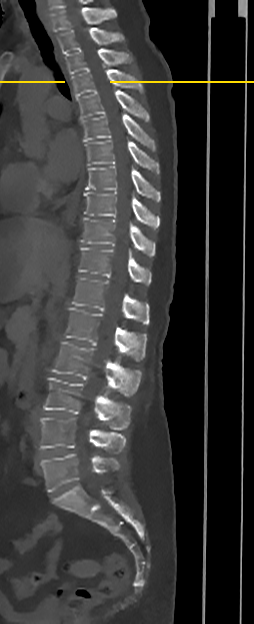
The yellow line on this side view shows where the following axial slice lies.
The slice is at T4.
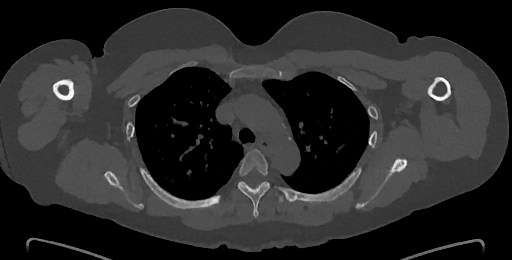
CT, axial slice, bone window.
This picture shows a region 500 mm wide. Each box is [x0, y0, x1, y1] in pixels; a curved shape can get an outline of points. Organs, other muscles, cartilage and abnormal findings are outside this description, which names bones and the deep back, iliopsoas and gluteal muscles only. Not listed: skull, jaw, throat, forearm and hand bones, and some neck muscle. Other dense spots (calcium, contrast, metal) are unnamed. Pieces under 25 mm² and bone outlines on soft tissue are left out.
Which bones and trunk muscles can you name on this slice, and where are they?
On this slice:
- T4: [238, 149, 267, 176] and outline 238,183 245,183 252,189 257,188 261,183 270,183 270,187 263,192 257,203 256,218 252,200 238,188
- Part of T5: [277, 194, 282, 201]
- Left rib 2: [337, 75, 356, 90]
- Left rib 3: [368, 106, 377, 119]
- Left rib 4: [369, 131, 376, 147]
- Left rib 5: outline 358,168 360,173 353,184 330,201 290,201 285,196 285,189 305,194 331,191
- Right rib 2: [169, 62, 196, 74]
- Right rib 3: [127, 94, 139, 107]
- Right rib 4: [126, 122, 134, 141]
- Right rib 5: outline 140,166 172,197 188,202 206,200 214,195 221,196 220,199 207,207 175,207 149,187
- Sternum: [229, 66, 280, 78]
- Left humerus: [428, 76, 450, 101]
- Right humerus: [52, 79, 74, 100]
- Left scapula: outline 396,159 406,159 406,167 401,172 394,173 384,183 372,201 363,207 356,207 358,203 366,202 375,195
- Right scapula: [104, 171, 142, 209]
- Left paraspinal muscles: [260, 194, 296, 218]
- Right paraspinal muscles: [217, 194, 251, 219]